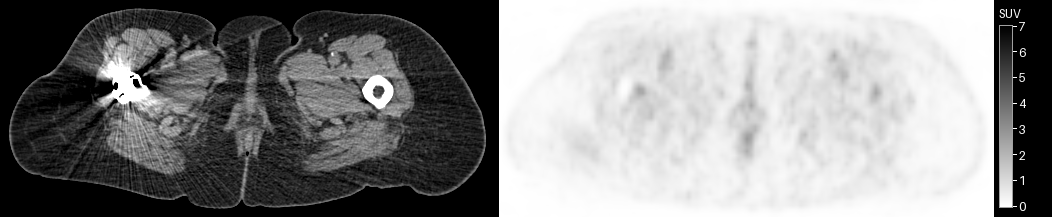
FDG PET/CT, transverse slice; CT on the left, PET in inverted gray scale on the right.
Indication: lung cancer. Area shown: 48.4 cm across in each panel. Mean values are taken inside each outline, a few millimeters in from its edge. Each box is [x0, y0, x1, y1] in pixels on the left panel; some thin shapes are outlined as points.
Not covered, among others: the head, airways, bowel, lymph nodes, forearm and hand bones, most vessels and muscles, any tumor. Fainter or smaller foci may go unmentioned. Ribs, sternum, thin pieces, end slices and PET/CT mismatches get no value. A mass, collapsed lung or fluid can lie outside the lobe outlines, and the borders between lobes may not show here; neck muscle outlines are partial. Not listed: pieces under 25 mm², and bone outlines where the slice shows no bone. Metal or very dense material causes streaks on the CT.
Upper thighs.
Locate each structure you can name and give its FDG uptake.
| Structure | Location | Uptake |
|---|---|---|
| left gluteus maximus | [312, 120, 392, 168] | SUVmean 0.8 |
| right gluteus maximus | [110, 117, 182, 171] | SUVmean 0.7 |
| left femur | [363, 75, 392, 108] | SUVmean 1.3 |
| right femur | [112, 69, 151, 104] | SUVmean 0.8 |